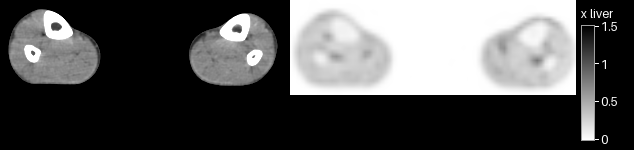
PET/CT with FDG, transverse slice; CT on the left, PET in inverted gray scale on the right.
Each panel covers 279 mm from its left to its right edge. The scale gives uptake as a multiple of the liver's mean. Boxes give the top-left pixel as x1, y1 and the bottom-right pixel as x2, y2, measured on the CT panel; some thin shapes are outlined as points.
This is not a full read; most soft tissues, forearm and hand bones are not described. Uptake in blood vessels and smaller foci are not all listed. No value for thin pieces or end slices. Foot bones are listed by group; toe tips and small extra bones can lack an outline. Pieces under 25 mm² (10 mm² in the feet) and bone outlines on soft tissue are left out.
The slice passes through the lower legs.
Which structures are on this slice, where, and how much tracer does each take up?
Anatomy and uptake:
- Left fibula: x1=247 y1=49 x2=261 y2=65
- Right fibula: x1=24 y1=45 x2=40 y2=62
- Left tibia: x1=220 y1=14 x2=250 y2=41; about 0.2 x liver
- Right tibia: x1=43 y1=11 x2=71 y2=39; about 0.1 x liver